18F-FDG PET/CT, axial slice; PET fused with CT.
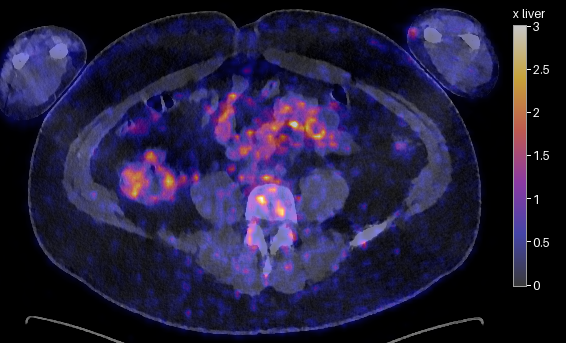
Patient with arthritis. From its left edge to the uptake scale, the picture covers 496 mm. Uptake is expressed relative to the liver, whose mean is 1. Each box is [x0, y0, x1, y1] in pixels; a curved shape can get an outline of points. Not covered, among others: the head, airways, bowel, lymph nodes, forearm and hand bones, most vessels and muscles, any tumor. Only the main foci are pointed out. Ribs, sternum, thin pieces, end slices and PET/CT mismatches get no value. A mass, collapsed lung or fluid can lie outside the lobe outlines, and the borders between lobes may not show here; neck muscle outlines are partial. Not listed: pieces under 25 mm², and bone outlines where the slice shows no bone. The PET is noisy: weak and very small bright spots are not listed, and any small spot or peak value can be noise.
Lower abdomen, at the iliac crests.
On this slice:
- Left common iliac artery: [275, 164, 285, 176]
- Right common iliac artery: [246, 163, 256, 173]
- Left common iliac vein: [257, 169, 276, 180]
- Right common iliac vein: [240, 169, 254, 185]
- Left paraspinal muscles: [275, 241, 339, 290]; about 0.3 x liver
- Right paraspinal muscles: [200, 237, 260, 291]; about 0.4 x liver
- Left psoas muscle: [300, 171, 345, 219]; about 0.3 x liver
- Right psoas muscle: [194, 174, 242, 222]; about 0.5 x liver
- Left iliac bone: outline 388,219 386,227 374,238 368,239 357,247 348,248 348,243 359,232
- Vertebrae (parts of two levels): [245, 185, 295, 221] and [249, 229, 268, 253] and [270, 229, 289, 253] and [245, 229, 251, 241] and [288, 231, 292, 242] and [264, 262, 271, 274]; about 1.1 x liver
Further areas of uptake in the abdomen or pelvis: [288, 118, 314, 132], [131, 183, 140, 195] and [133, 174, 139, 179]; brightest of these: peak above the display maximum of 3 x liver.